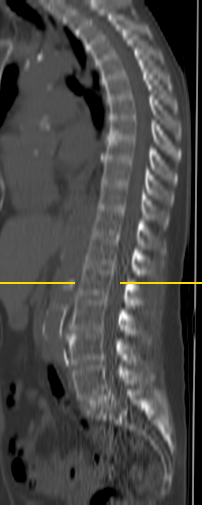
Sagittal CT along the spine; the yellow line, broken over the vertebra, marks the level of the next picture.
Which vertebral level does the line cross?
The line runs through the body of L2.
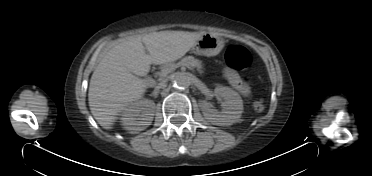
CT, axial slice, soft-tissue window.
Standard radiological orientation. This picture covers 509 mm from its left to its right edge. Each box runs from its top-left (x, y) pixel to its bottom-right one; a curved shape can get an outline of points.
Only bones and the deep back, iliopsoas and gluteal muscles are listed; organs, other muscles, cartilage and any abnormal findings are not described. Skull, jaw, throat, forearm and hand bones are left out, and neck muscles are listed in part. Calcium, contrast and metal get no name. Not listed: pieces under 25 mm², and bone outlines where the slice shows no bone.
| Structure | Location |
|---|---|
| part of L1 | (179, 147) to (184, 152) |
| L2 | outline (172, 93) (186, 96) (190, 104) (191, 118) (206, 127) (196, 127) (193, 134) (186, 126) (181, 129) (180, 134) (171, 127) (167, 138) (160, 130) (153, 132) (164, 122) (163, 101) |
| left rib 11 | (272, 93) to (274, 99) |
| right rib 10 | (82, 81) to (86, 90) |
| right rib 11 | (89, 116) to (96, 127) |
| right rib 12 | (117, 134) to (121, 138) |
| left humerus | (323, 116) to (342, 138) |
| right humerus | (12, 110) to (37, 128) |
| left paraspinal muscles | (187, 130) to (230, 155) |
| right paraspinal muscles | (133, 136) to (177, 156) |
| left psoas muscle | (194, 103) to (200, 118) |
| right psoas muscle | (155, 110) to (161, 123) |